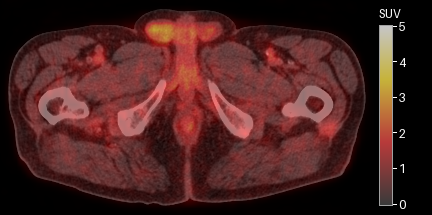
18F-FDG PET/CT, axial view; PET fused with CT.
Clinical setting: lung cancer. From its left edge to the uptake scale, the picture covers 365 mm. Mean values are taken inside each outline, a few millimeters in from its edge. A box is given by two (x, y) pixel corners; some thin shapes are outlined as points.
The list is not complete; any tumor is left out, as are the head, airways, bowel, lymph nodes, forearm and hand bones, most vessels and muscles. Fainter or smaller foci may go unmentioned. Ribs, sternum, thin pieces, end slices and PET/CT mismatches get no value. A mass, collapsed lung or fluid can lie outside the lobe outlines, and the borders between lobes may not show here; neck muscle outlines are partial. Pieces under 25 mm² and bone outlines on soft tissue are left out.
Pelvis.
| Structure | Location | Uptake |
|---|---|---|
| left gluteus maximus | (211, 135)-(324, 188) | mean SUV 0.8 |
| right gluteus maximus | (40, 137)-(165, 189) | mean SUV 0.8 |
| left ischiopubic ramus and ischium | (208, 80)-(251, 137) | mean SUV 1.2 |
| right ischiopubic ramus and ischium | outline (160, 80) (165, 81) (161, 99) (148, 115) (144, 128) (138, 134) (126, 136) (119, 126) (120, 110) (131, 109) (147, 100) | mean SUV 1.1 |
| left femur | (282, 85)-(332, 123) | mean SUV 0.8 |
| right femur | (38, 86)-(87, 124) | mean SUV 0.8 |